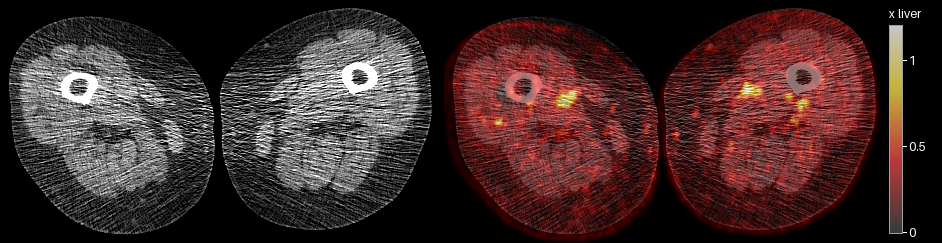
[18F]FDG PET/CT, transverse slice; CT on the left, PET fused with CT on the right.
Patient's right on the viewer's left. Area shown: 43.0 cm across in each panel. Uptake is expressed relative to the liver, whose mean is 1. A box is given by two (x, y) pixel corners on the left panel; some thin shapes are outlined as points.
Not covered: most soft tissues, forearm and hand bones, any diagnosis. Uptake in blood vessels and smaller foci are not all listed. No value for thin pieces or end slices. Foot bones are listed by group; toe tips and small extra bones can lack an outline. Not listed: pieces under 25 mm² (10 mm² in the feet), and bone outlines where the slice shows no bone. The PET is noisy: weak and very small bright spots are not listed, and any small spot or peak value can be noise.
The slice passes through the thighs.
The left femur is at (341, 62)-(377, 94), mean uptake 0.1 times the liver's. The right femur is at (60, 72)-(98, 104), mean uptake 0.2 times the liver's.